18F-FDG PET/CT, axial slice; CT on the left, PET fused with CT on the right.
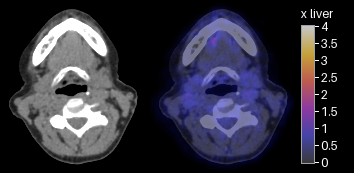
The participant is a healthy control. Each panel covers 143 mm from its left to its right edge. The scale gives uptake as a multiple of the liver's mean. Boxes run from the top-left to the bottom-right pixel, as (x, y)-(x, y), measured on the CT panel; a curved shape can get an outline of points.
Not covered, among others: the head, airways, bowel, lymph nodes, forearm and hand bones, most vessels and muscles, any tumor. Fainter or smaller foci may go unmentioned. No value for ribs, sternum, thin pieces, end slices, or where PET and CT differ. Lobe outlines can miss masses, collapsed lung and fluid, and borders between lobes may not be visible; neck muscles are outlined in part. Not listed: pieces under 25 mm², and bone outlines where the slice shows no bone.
Level of the middle cervical spine.
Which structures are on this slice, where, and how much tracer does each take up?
Cervical vertebrae (parts of two levels) at (67, 99)-(81, 106) and outline (85, 104) (97, 104) (89, 109) (93, 113) (100, 112) (106, 123) (93, 124) (80, 137) (66, 126) (56, 128) (51, 123) (54, 116) (64, 115) (62, 109) (65, 105) (68, 112) (77, 113).